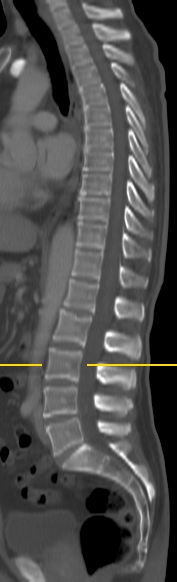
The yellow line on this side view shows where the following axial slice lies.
The line crosses the L3 vertebral body.
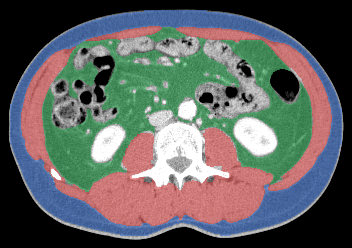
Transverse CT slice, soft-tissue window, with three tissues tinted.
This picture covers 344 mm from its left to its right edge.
Cross-sectional areas at the third lumbar vertebra:
Blue: subcutaneous fat, 122 cm²
Red: skeletal muscle, 158 cm²
Green: visceral fat, 159 cm²